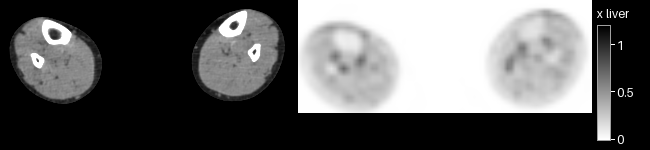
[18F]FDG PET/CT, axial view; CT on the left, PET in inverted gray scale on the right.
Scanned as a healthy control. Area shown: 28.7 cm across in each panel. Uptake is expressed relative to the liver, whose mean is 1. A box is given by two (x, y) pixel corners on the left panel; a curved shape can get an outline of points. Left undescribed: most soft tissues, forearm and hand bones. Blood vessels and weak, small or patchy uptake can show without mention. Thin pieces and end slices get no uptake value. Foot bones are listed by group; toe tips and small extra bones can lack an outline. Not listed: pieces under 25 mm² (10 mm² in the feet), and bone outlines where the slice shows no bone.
The slice passes through the lower legs.
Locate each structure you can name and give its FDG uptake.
Left fibula: (248, 44)-(260, 61). Right fibula at (31, 53)-(43, 67). The left tibia is at (219, 11)-(246, 37), mean uptake 0.2 times the liver's. The right tibia is at (42, 20)-(70, 44), mean uptake 0.3 times the liver's.